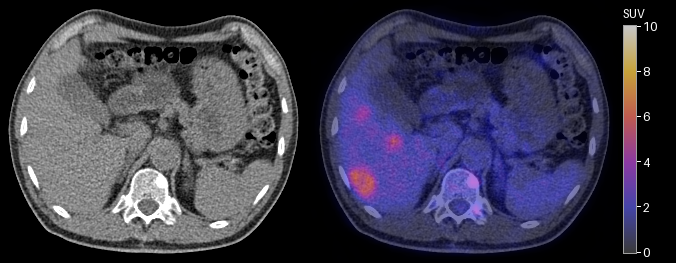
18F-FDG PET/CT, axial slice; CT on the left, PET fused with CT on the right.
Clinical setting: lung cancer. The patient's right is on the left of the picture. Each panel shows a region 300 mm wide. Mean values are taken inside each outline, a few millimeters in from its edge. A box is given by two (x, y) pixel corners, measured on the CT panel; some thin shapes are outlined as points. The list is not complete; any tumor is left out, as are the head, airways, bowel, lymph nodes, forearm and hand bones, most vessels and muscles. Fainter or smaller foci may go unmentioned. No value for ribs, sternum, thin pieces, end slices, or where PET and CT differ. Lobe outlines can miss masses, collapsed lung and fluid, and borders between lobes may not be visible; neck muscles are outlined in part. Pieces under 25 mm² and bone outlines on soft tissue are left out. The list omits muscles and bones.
The slice passes through the abdomen.
On this slice:
- Left adrenal gland: (183, 153)-(190, 169)
- Right adrenal gland: (120, 154)-(136, 180)
- Gallbladder: (59, 74)-(108, 123); SUVmean 0.8
- Left kidney: (183, 182)-(190, 190)
- Liver: (26, 39)-(127, 212) and (85, 33)-(113, 41) and (129, 127)-(150, 138); SUVmean 2.0
- Pancreas: outline (174, 99) (185, 102) (192, 110) (193, 123) (202, 134) (202, 150) (199, 152) (189, 146) (186, 127) (179, 113) (176, 110) (172, 115) (163, 115) (163, 107)
- Spleen: (194, 161)-(270, 218); SUVmean 1.8
- Stomach: (193, 57)-(245, 150) and (116, 71)-(178, 107); SUVmean 1.0
- Aorta: (151, 142)-(176, 169); SUVmean 1.7
- Inferior vena cava: (126, 136)-(145, 153); SUVmean 1.9
- Portal and splenic vein: (122, 122)-(142, 132) and (228, 159)-(235, 169)
Further areas of uptake in the abdomen or pelvis: (38, 168)-(64, 196) and (78, 136)-(88, 147); brightest of these: peak SUV 6.1 in this picture.